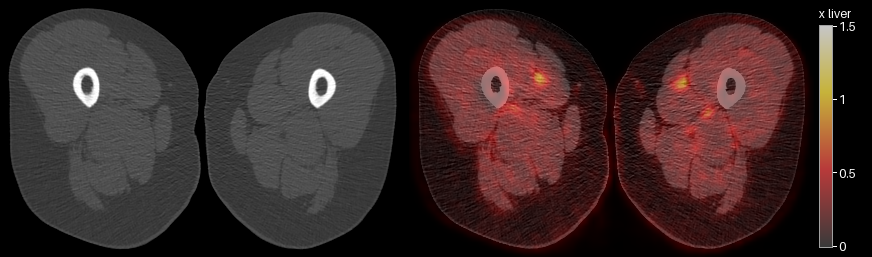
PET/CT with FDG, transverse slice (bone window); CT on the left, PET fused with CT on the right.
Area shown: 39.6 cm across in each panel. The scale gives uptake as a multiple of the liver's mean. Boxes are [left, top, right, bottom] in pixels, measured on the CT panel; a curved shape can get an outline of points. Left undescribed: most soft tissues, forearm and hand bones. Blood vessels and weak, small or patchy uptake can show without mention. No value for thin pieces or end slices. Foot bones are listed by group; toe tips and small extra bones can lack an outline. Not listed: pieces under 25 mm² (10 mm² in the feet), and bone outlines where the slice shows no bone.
Thighs.
On this slice:
- Left femur: [307, 67, 336, 108]; mean uptake 0.2 times the liver's
- Right femur: [72, 66, 100, 107]; mean uptake 0.2 times the liver's